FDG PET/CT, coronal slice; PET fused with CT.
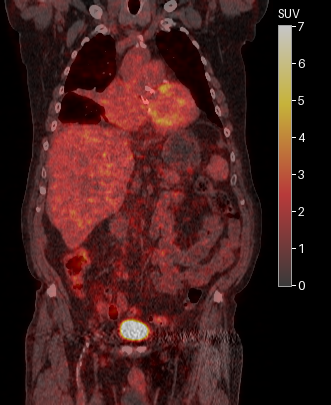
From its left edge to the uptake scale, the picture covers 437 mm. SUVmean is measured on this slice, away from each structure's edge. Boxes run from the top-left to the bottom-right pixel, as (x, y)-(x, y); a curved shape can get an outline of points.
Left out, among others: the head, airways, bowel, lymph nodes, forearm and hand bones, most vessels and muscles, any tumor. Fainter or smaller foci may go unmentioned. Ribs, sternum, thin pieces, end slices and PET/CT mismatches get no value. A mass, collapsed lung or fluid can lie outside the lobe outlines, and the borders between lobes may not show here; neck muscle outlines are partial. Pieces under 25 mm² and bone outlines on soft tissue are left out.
The plane lies in the middle of the trunk.
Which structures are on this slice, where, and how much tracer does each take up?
Urinary bladder, (119, 319)-(145, 335), peak over SUV 7, where the scale ends. Liver, (45, 126)-(133, 248), SUVmean about 2.2. Right middle lobe, (59, 96)-(103, 121), SUVmean about 0.5. The left upper lobe is at outline (171, 30) (184, 34) (196, 49) (202, 64) (205, 83) (208, 86) (210, 102) (220, 125) (211, 121) (204, 109) (199, 108) (190, 88) (182, 83) (174, 69) (168, 65) (164, 54) (159, 50) (156, 37) (159, 32) (170, 32), SUVmean about 0.5. Right upper lobe, (65, 34)-(114, 95), SUVmean about 0.6. The pancreas is at (162, 169)-(179, 186), SUVmean about 1.6. Spleen, (206, 154)-(227, 181), SUVmean about 1.6. Stomach (161, 131)-(200, 170): SUVmean about 0.8. Left thyroid lobe (134, 0)-(149, 25): SUVmean about 0.8. Right thyroid lobe, (118, 0)-(133, 23), SUVmean about 0.6. The myocardium is at outline (162, 82) (179, 82) (191, 92) (196, 101) (198, 115) (190, 125) (177, 130) (162, 130) (150, 123) (145, 105) (159, 120) (166, 124) (179, 124) (192, 113) (191, 105) (180, 89) (173, 87) (163, 93) (155, 93) (156, 86), SUVmean about 2.6. Right atrium, (104, 81)-(144, 128), SUVmean about 2.3. The left ventricle is at (145, 88)-(191, 123), SUVmean about 2.6. Aorta (121, 45)-(149, 95): SUVmean about 1.8. Inferior vena cava at (113, 127)-(128, 140). Portal and splenic vein at (159, 182)-(165, 186). The pulmonary artery is at (147, 60)-(163, 81), SUVmean about 1.9. Left iliopsoas at (199, 306)-(205, 327). Right iliopsoas (59, 300)-(72, 336): SUVmean about 0.7. The left ilium is at (214, 291)-(221, 301). Left pubic bone near the pubic tubercle: (137, 347)-(145, 351). Right ilium at (47, 283)-(54, 295). Right pubic bone near the pubic tubercle: (121, 347)-(130, 353). The left clavicle is at (164, 0)-(176, 12), SUVmean about 0.5. Right clavicle, (89, 6)-(101, 18), SUVmean about 0.5. Right ribs at (92, 24)-(106, 33) and (81, 37)-(87, 44) and (71, 51)-(75, 57) and (64, 67)-(69, 74) and (59, 86)-(63, 93) and (56, 103)-(59, 111) and (51, 120)-(55, 130) and (43, 141)-(47, 149) and (42, 169)-(45, 177) and (39, 186)-(44, 194). Left ribs at (161, 19)-(175, 31) and (180, 28)-(187, 33) and (192, 41)-(198, 48) and (201, 56)-(205, 65) and (205, 73)-(210, 80) and (211, 88)-(214, 98) and (214, 105)-(220, 115) and (224, 127)-(228, 136) and (230, 152)-(233, 160) and (230, 174)-(235, 183).